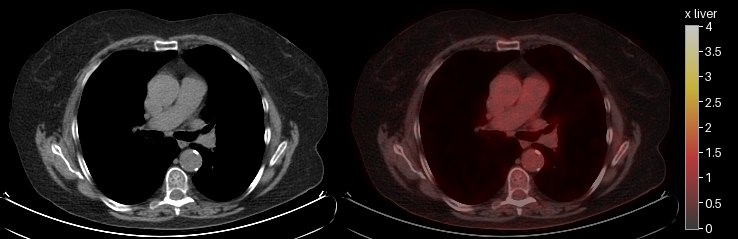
18F-FDG PET/CT, axial view; CT on the left, PET fused with CT on the right.
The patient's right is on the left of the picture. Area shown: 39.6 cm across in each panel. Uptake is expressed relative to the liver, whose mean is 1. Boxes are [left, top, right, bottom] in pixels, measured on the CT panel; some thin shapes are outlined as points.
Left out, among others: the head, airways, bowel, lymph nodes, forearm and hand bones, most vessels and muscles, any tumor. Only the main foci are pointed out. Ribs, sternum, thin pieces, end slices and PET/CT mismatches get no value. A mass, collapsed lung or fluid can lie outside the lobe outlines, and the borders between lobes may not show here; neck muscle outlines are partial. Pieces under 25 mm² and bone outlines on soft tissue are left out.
Thoracic level.
Anatomy and uptake:
- Left lower lobe: [191, 145, 263, 199]; mean uptake 0.2 times the liver's
- Right lower lobe: [94, 139, 179, 203]; mean uptake 0.2 times the liver's
- Left upper lobe: [185, 45, 263, 147]; mean uptake 0.2 times the liver's
- Right upper lobe: [79, 52, 175, 179]; mean uptake 0.1 times the liver's
- Aorta: [148, 75, 178, 103] and [180, 149, 202, 171]; mean uptake 0.8 times the liver's
- Pulmonary artery: [147, 76, 205, 129] and [200, 135, 215, 147]; mean uptake 0.8 times the liver's
- Left deep back muscles: [181, 204, 211, 215]; mean uptake 0.4 times the liver's
- Right deep back muscles: [145, 205, 173, 217]
- Left scapula: [270, 142, 285, 164]
- Right scapula: [52, 145, 82, 177]
- Sternum: [154, 40, 177, 50]
- Vertebrae (parts of two levels): outline 172,168 185,174 187,189 185,192 173,189 168,197 173,201 186,198 193,201 178,206 162,203 151,208 153,201 165,198 166,176 and [175, 208, 178, 214]; mean uptake 0.7 times the liver's
- Right ribs: [83, 66, 96, 85] and [72, 120, 77, 139] and [79, 157, 90, 180] and [103, 199, 131, 210]
- Left ribs: [233, 56, 247, 69] and [262, 99, 267, 111] and [264, 129, 269, 144] and [247, 168, 263, 194]